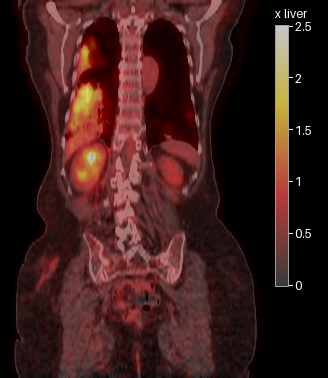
18F-FDG PET/CT, coronal view; PET fused with CT.
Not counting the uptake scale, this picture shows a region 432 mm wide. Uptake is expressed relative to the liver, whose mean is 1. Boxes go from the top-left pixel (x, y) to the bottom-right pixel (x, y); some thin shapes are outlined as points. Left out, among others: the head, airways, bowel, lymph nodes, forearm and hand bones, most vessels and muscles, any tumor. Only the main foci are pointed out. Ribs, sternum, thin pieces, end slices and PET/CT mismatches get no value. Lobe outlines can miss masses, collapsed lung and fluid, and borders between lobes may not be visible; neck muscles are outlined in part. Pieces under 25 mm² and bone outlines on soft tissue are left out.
The plane lies in the back part of the trunk.
Outlined structures:
- Left kidney: (158, 156) to (182, 183)
- Right kidney: (70, 144) to (105, 190); about 1.2 x liver
- Liver: (65, 134) to (92, 158); mean uptake on this slice 1.0 times the whole liver's mean
- Lower lobe of the left lung: (144, 25) to (197, 146); about 0.2 x liver
- Upper lobe of the left lung: outline (158, 19) (163, 19) (164, 22) (170, 22) (170, 24) (173, 25) (174, 28) (177, 28) (179, 36) (177, 33) (175, 33) (173, 27) (166, 27) (165, 24) (154, 24) (154, 22) (157, 22)
- Spleen: (161, 141) to (197, 165); about 0.6 x liver
- Aorta: (142, 56) to (157, 93); about 0.6 x liver
- Left paraspinal muscles: (136, 172) to (177, 246) and (136, 0) to (152, 18); about 0.3 x liver
- Right paraspinal muscles: (112, 0) to (129, 18) and (105, 225) to (113, 240); about 0.4 x liver
- Left gluteus maximus: (158, 253) to (211, 377); about 0.3 x liver
- Right gluteus maximus: (60, 256) to (112, 377); about 0.3 x liver
- Right gluteus medius: (80, 241) to (88, 261)
- Left iliac bone: (162, 234) to (185, 280); about 0.4 x liver
- Right iliac bone: (83, 234) to (108, 283); about 0.4 x liver
- Sacrum: (103, 247) to (169, 280); about 0.5 x liver
- Left scapula: outline (212, 0) (220, 0) (220, 2) (213, 12) (213, 15) (210, 15) (209, 18) (205, 18) (204, 21) (202, 21) (199, 25) (199, 36) (201, 41) (201, 71) (199, 80) (196, 80) (200, 65) (200, 44) (197, 40) (197, 25) (188, 24) (186, 19) (192, 19) (193, 22) (196, 22) (197, 19) (202, 19) (205, 15) (205, 12) (207, 12) (210, 8)
- Right scapula: outline (47, 3) (53, 3) (62, 22) (78, 22) (79, 19) (79, 24) (70, 25) (64, 41) (62, 74) (66, 84) (65, 93) (61, 71) (61, 50) (66, 28) (64, 24) (59, 24) (50, 15)
- Vertebrae (parts of 16 levels): (131, 6) to (134, 11) and (113, 12) to (119, 18) and (121, 12) to (152, 24) and (121, 25) to (141, 43) and (123, 44) to (140, 55) and (121, 53) to (140, 65) and (120, 66) to (140, 77) and (119, 81) to (141, 93) and (119, 94) to (142, 105) and (117, 109) to (141, 121) and (115, 125) to (141, 136) and (114, 137) to (124, 149) and (136, 141) to (141, 149) and (129, 153) to (150, 180) and (116, 156) to (122, 171) and (111, 172) to (135, 202) and (136, 172) to (141, 183) and (114, 194) to (119, 205) and (136, 194) to (139, 199) and (104, 197) to (108, 205) and (119, 200) to (133, 221) and (114, 212) to (119, 221) and (118, 219) to (135, 236) and (115, 228) to (118, 233) and (131, 231) to (140, 243) and (119, 237) to (123, 246); about 0.6 x liver
- Right ribs: (84, 19) to (91, 27) and (117, 25) to (122, 33) and (77, 37) to (80, 46) and (74, 53) to (78, 65) and (73, 72) to (75, 83) and (70, 91) to (74, 102) and (65, 112) to (68, 121) and (62, 137) to (64, 149) and (61, 169) to (64, 177) and (67, 187) to (70, 193)
- Left ribs: (142, 22) to (149, 33) and (178, 25) to (185, 33) and (183, 41) to (188, 49) and (188, 56) to (191, 65) and (190, 75) to (192, 83) and (191, 94) to (193, 102) and (195, 116) to (199, 127) and (198, 144) to (201, 152) and (143, 144) to (146, 152) and (193, 172) to (196, 180) and (183, 187) to (187, 193)
On PET there is increased uptake at (87, 153) to (94, 161), in or next to the right kidney (peak above the display maximum of 2.5 x liver).
Focal uptake in the chest, right of the midline, at (73, 84) to (98, 111): up to 2.0 x liver. A focus of increased uptake lies in the chest, right of the midline, at (81, 47) to (89, 65); up to 1.9 x liver.